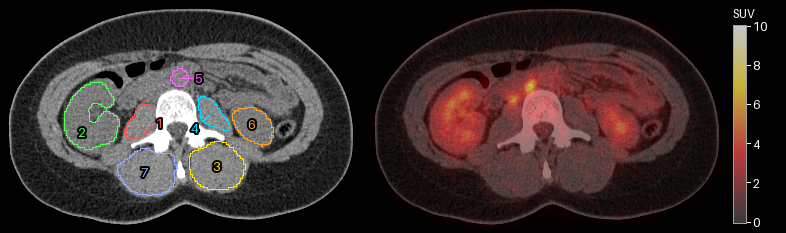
18F-FDG PET/CT, transverse slice; CT on the left, PET fused with CT on the right.
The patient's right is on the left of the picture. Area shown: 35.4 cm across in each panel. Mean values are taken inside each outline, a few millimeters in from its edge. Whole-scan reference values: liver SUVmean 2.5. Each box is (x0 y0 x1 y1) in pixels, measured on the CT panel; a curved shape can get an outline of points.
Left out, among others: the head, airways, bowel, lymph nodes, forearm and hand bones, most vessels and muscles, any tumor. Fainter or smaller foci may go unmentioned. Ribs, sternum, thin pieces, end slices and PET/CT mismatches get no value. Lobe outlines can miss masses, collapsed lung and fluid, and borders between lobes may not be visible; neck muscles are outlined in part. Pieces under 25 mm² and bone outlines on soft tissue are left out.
Abdomen.
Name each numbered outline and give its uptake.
1: right psoas, SUVmean 1.2
2: right kidney, SUVmean 3.5, above the liver
3: left deep back muscles, SUVmean 0.8
4: left psoas, SUVmean 1.0
5: aorta, SUVmean 2.4, similar to the liver
6: left kidney, SUVmean 3.4, above the liver
7: right deep back muscles, SUVmean 0.8
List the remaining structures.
Inferior vena cava: (143 85 153 92)
Vertebrae (parts of two levels): outline 172,90 183,91 193,99 197,123 204,130 216,131 223,138 207,135 200,144 193,135 186,135 189,129 186,121 172,120 165,125 171,138 160,144 160,150 155,150 151,141 132,146 155,132 158,99 and (189 138 196 146) and (161 141 168 149) and (177 164 183 177); SUVmean 2.4
Increased uptake in or close to the left kidney lies at (246 116 260 133); peak SUV 5.0 in this picture. Increased uptake in or close to the right kidney lies at (77 89 104 121) and (96 130 106 140); brightest of these: peak SUV 5.8 in this picture.
There is increased uptake at (158 78 170 93) and (142 95 152 105) (brightest of these: peak SUV 7.7 in this picture).